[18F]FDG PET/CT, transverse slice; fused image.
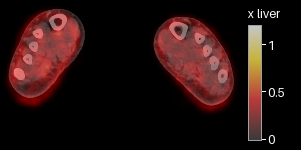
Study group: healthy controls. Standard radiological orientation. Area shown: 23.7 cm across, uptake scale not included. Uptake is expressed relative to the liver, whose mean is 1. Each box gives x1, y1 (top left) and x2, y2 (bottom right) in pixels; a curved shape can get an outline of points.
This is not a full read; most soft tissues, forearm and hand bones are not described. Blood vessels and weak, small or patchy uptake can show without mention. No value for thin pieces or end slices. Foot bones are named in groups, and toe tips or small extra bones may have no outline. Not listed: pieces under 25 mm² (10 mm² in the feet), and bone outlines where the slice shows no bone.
The slice passes through the ankles or feet.
Structures:
- Left metatarsal bones: outline 196,33 204,37 203,42 211,48 211,53 217,58 217,69 226,71 227,76 224,82 218,80 218,70 211,68 209,59 203,53 203,45 195,40 and x1=169 y1=22 x2=187 y2=39; mean uptake 0.2 times the liver's
- Right metatarsal bones: x1=49 y1=13 x2=66 y2=30 and x1=14 y1=68 x2=24 y2=79 and x1=23 y1=54 x2=32 y2=64 and x1=33 y1=29 x2=42 y2=38 and x1=29 y1=41 x2=37 y2=51; mean uptake 0.3 times the liver's